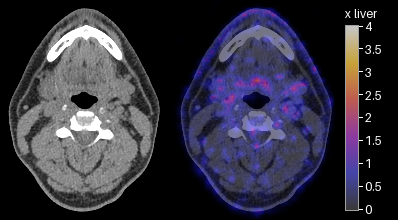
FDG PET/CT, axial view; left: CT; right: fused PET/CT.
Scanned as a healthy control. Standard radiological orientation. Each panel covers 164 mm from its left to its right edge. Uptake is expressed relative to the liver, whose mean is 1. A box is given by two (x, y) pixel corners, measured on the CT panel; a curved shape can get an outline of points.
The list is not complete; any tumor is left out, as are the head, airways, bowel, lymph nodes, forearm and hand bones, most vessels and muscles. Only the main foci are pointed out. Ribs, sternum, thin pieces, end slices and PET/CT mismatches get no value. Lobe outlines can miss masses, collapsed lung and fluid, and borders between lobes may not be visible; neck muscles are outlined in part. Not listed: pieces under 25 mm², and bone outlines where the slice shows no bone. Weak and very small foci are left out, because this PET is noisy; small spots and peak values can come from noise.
Level of the middle cervical spine.
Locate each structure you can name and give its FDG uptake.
Cervical vertebrae (parts of two levels): (77, 112)-(93, 116) and (71, 117)-(80, 129) and (89, 117)-(111, 139) and (57, 127)-(70, 136)
There is a focus of increased uptake at the level of the middle of the neck, near the midline, in front of the spine (peak uptake 2.4 times the liver's mean), at (79, 77)-(95, 87).